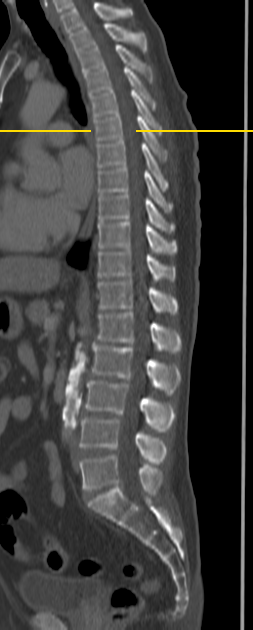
The yellow line on this side view shows where the following axial slice lies.
Level: T6.
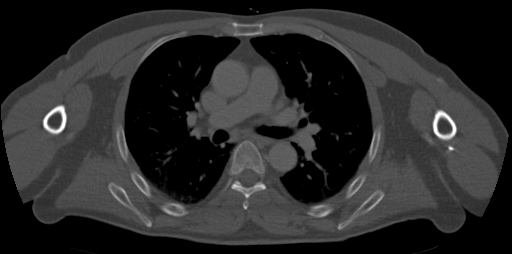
CT, axial slice, bone window.
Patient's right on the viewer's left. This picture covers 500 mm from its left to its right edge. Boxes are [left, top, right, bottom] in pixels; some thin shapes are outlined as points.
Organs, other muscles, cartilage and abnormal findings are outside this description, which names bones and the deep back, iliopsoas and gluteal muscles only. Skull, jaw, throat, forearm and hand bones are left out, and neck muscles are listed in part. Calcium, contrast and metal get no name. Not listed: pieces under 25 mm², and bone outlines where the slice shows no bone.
On this slice:
Part of T5: [242, 200, 248, 209]
T6 vertebra: [231, 140, 263, 173] and [231, 183, 265, 196]
Left 3rd rib: [323, 36, 359, 72]
Left 4th rib: [369, 130, 379, 162]
Left 5th rib: [346, 176, 364, 198]
Left 6th rib: [308, 205, 331, 216]
Right 3rd rib: [138, 34, 176, 64]
Right 4th rib: [117, 126, 126, 162]
Right 5th rib: [132, 173, 150, 196]
Right 6th rib: [163, 203, 188, 215]
Sternum: [232, 23, 262, 35]
Left humerus: [433, 110, 456, 142]
Right humerus: [42, 105, 66, 135]
Left scapula: outline 377,190 380,190 383,195 371,209 343,228 338,227
Right scapula: outline 111,183 120,186 125,191 133,206 150,221 149,226 114,197 109,189
Left deep back muscles: [252, 193, 285, 222]
Right deep back muscles: [208, 193, 240, 226]